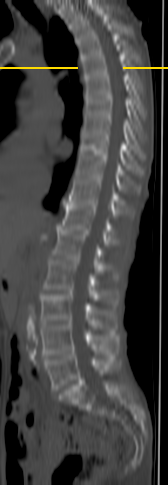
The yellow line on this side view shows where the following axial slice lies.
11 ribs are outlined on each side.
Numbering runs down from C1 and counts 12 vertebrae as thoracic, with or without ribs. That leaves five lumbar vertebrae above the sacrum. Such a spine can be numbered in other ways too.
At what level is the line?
The line runs through the body of T5.
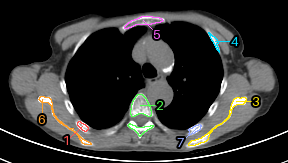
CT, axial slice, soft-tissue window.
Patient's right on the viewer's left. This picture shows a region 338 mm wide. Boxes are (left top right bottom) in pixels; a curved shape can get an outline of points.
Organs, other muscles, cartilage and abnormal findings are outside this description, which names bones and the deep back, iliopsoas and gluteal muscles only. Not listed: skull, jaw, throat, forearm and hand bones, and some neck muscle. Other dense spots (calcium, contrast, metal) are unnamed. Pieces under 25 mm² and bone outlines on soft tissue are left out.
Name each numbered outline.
1: right 5th rib
2: T5 vertebra
3: left scapula
4: left 2nd rib
5: sternum
6: right scapula
7: left 5th rib
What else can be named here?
Left 3rd rib: (220 80 225 93)
Left 4th rib: (208 103 216 115)
Right 2nd rib: (73 37 85 54)
Right 3rd rib: (61 81 65 93)
Right 4th rib: (66 101 72 113)
Right 6th rib: (107 126 118 134)
Left deep back muscles: (143 130 165 143)
Right deep back muscles: (115 129 136 143)